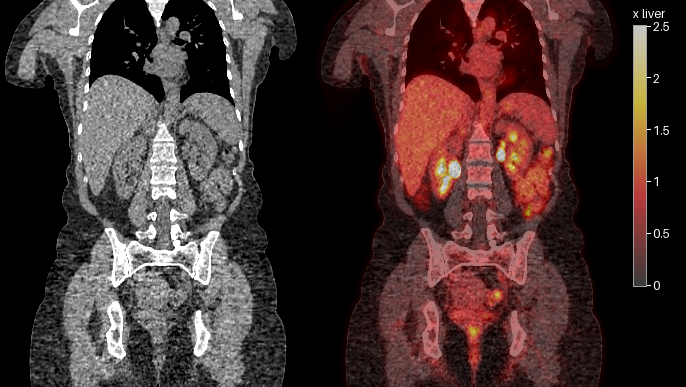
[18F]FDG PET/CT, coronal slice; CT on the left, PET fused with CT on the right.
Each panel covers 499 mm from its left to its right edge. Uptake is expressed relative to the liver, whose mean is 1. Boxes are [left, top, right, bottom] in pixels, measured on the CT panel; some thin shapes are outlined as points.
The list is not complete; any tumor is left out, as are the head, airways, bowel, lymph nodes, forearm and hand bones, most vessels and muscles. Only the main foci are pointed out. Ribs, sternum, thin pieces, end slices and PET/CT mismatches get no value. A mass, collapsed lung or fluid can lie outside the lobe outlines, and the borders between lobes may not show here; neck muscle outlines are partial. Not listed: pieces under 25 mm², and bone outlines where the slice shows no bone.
The plane lies in the middle of the trunk.
Structures:
Left kidney: [179, 120, 217, 181]; about 1.1 x liver
Right kidney: [112, 136, 145, 200]; about 1.2 x liver
Liver: [80, 76, 151, 195]; mean uptake on this slice 1.0 times the whole liver's mean
Lower lobe of the left lung: [180, 57, 233, 105]; about 0.3 x liver
Lower lobe of the right lung: outline 151,29 153,29 156,38 156,42 148,54 151,62 147,61 146,58 150,42 143,44 142,47 139,43 136,43 134,46 139,50 132,52 131,55 133,59 143,60 141,68 145,75 156,76 159,79 160,87 163,89 163,97 160,102 144,88 133,83 128,78 122,78 121,75 100,75 90,85 91,56 105,51 117,50 123,45 135,43; about 0.3 x liver
Upper lobe of the left lung: [163, 0, 224, 61]; about 0.3 x liver
Upper lobe of the right lung: [91, 0, 153, 55]; about 0.3 x liver
Spleen: [188, 94, 237, 146]; about 0.8 x liver
Stomach with its contents: [186, 103, 195, 112]
Left atrium: [153, 51, 177, 74]; about 0.8 x liver
Aorta: [164, 85, 179, 122] and [166, 19, 179, 40]; about 0.9 x liver
IVC: [141, 108, 151, 134]
Pulmonary artery: [180, 31, 189, 39]
Left gluteus maximus: [207, 262, 249, 386]; about 0.2 x liver
Right gluteus maximus: [65, 264, 104, 386]; about 0.2 x liver
Left gluteus medius: [212, 239, 229, 291]; about 0.2 x liver
Right gluteus medius: [90, 235, 109, 288]; about 0.2 x liver
Left psoas muscle: [176, 161, 194, 213]; about 0.2 x liver
Right psoas muscle: [129, 164, 148, 225]; about 0.2 x liver
Left iliac bone: [194, 232, 218, 285]; about 0.5 x liver
Left pelvic bone: [193, 309, 209, 355]; about 0.5 x liver
Right pelvic bone: [106, 301, 125, 358]; about 0.5 x liver
Right iliac bone: [105, 227, 128, 286]; about 0.5 x liver
Sacrum: [126, 240, 198, 278]; about 0.5 x liver
Left scapula: [230, 0, 241, 20]
Right scapula: outline 69,0 76,0 81,4 89,4 96,1 80,13 78,18 78,33 76,36 70,34 69,29 74,28 77,24 78,12; about 0.4 x liver
Vertebrae (parts of 8 levels): [149, 0, 164, 12] and [153, 13, 160, 20] and [154, 125, 172, 140] and [150, 144, 175, 160] and [150, 167, 175, 184] and [152, 188, 175, 198] and [169, 208, 187, 220] and [147, 211, 156, 219] and [136, 224, 154, 238] and [171, 224, 189, 238]; about 0.7 x liver
Right ribs: [94, 13, 101, 25] and [88, 35, 93, 43] and [86, 53, 90, 59] and [85, 67, 89, 75] and [84, 84, 88, 91] and [83, 101, 86, 110] and [77, 125, 81, 134] and [77, 152, 81, 160] and [83, 177, 86, 181]
Left ribs: [208, 1, 215, 9] and [218, 21, 224, 28] and [223, 38, 227, 46] and [226, 54, 229, 62] and [227, 70, 231, 78] and [230, 88, 234, 97] and [236, 110, 239, 119] and [239, 141, 242, 150] and [232, 169, 235, 173]
Increased uptake in or close to the left kidney lies at [180, 150, 188, 160], [195, 135, 198, 138] and [196, 155, 199, 159]; highest among them: peak above the display maximum of 2.5 x liver. On PET there is increased uptake at [121, 161, 128, 173] and [124, 161, 143, 191], in or next to the right kidney (highest among them: peak above the display maximum of 2.5 x liver).